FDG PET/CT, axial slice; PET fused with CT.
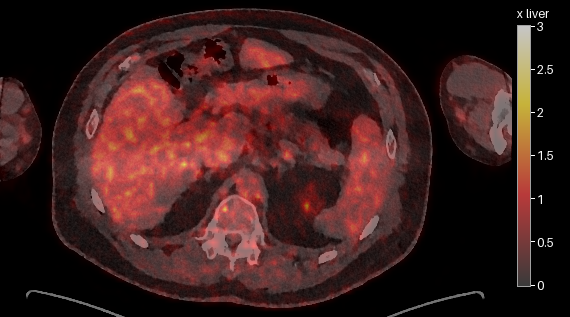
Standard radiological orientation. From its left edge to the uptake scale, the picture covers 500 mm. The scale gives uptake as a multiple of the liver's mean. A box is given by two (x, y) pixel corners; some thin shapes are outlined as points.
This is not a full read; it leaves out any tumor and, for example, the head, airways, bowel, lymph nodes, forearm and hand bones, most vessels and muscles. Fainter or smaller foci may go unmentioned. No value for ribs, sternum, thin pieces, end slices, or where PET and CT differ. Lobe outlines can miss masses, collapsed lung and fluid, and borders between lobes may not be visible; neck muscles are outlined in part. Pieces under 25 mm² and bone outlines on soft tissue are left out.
Abdomen.
Left adrenal gland: (270, 158)-(287, 175). Right adrenal gland at (202, 167)-(215, 180). Liver (92, 66)-(235, 227) and (241, 38)-(291, 65): here 1.0 times the whole liver's mean. Pancreas, outline (279, 109) (312, 119) (320, 125) (321, 135) (334, 152) (329, 166) (316, 164) (300, 141) (273, 132) (268, 121) (256, 124) (253, 120) (255, 116) (268, 116), mean uptake 0.5 times the liver's. Spleen, (321, 115)-(386, 235), mean uptake 0.8 times the liver's. The stomach is at (218, 70)-(326, 114), mean uptake 0.8 times the liver's. The aorta is at (236, 170)-(263, 195), mean uptake 0.7 times the liver's. Inferior vena cava (202, 145)-(235, 167): mean uptake 1.1 times the liver's. Portal and splenic vein at (278, 138)-(298, 154) and (195, 116)-(211, 128) and (332, 152)-(343, 163). Left deep back muscles, (240, 253)-(314, 289), mean uptake 0.4 times the liver's. Right deep back muscles (137, 245)-(225, 281): mean uptake 0.3 times the liver's. The left humerus is at (488, 89)-(511, 154), mean uptake 0.1 times the liver's. Vertebrae (parts of two levels), (201, 196)-(263, 263) and (221, 250)-(228, 255) and (236, 251)-(243, 255), mean uptake 0.7 times the liver's. Right ribs: (86, 110)-(97, 138) and (92, 190)-(104, 213) and (203, 227)-(212, 238) and (131, 234)-(148, 247). The left ribs are at (386, 130)-(396, 158) and (360, 217)-(377, 239) and (255, 233)-(262, 241) and (317, 251)-(336, 262).